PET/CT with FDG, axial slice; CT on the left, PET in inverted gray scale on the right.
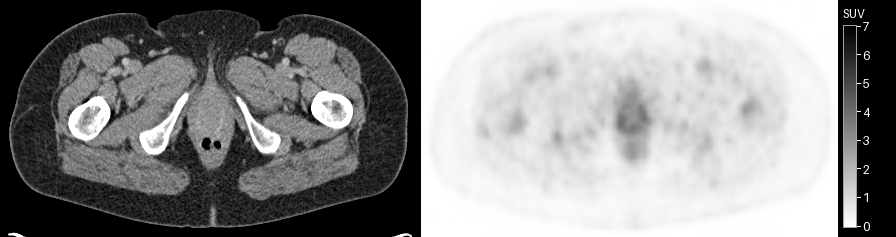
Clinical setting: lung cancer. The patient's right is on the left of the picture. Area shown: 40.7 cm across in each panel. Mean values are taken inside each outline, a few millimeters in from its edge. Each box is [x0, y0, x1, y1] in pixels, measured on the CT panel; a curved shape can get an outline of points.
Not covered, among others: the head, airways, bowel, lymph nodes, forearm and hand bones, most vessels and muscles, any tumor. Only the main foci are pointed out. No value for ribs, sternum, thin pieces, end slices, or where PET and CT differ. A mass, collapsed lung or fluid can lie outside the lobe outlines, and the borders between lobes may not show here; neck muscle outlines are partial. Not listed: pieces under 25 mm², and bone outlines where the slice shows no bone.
The slice passes through the pelvis.
Left gluteus maximus, [243, 138, 355, 197], mean SUV 0.6. Right gluteus maximus [61, 144, 185, 193]: mean SUV 0.7. The left iliopsoas muscle is at [303, 80, 317, 96]. The right iliopsoas muscle is at [99, 81, 114, 97]. Left ischiopubic ramus and ischium, outline 236,97 246,105 259,125 278,134 279,144 275,151 263,153 256,147, mean SUV 1.2. Right ischiopubic ramus and ischium outline 184,94 187,94 186,101 173,122 163,150 148,153 139,136 166,120: mean SUV 1.4. Left femur [311, 91, 352, 128]: mean SUV 1.6. The right femur is at [68, 96, 109, 140], mean SUV 1.4.